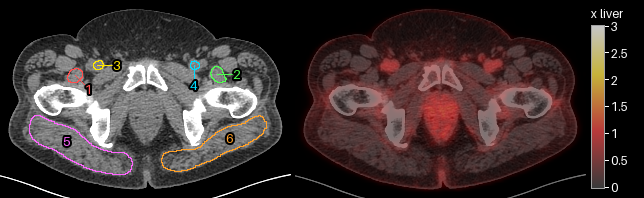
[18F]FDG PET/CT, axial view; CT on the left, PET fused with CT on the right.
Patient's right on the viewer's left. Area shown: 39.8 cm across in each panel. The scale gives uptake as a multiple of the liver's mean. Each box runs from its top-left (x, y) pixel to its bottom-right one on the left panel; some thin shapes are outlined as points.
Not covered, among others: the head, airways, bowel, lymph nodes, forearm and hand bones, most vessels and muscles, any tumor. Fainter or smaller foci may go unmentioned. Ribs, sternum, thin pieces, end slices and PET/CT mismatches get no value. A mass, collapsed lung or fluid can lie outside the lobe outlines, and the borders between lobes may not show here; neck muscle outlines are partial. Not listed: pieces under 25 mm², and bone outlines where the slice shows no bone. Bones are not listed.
The slice passes through the pelvis.
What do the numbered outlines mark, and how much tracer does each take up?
1: right iliopsoas, mean uptake 0.2 times the liver's
2: left iliopsoas, mean uptake 0.2 times the liver's
3: right femoral vein
4: left femoral vein
5: right gluteus maximus, mean uptake 0.2 times the liver's
6: left gluteus maximus, mean uptake 0.2 times the liver's
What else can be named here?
Left femoral artery: (200, 60) to (206, 66)
Right femoral artery: (87, 60) to (93, 66)